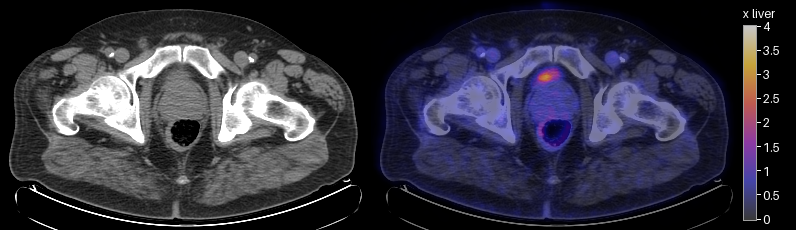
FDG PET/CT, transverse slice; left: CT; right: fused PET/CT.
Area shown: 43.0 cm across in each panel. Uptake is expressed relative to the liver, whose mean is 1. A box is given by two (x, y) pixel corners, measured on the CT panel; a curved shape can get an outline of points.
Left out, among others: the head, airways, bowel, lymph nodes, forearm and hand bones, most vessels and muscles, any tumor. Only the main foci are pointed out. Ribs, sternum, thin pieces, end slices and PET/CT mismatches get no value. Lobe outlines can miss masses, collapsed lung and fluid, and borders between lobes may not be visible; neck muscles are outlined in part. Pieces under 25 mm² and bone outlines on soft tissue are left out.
Pelvic level.
[{"structure": "urinary bladder", "location": "(164, 68)-(190, 88)", "uptake": "peak uptake 3.0 times the liver's mean"}, {"structure": "left femoral artery", "location": "(248, 53)-(257, 62)"}, {"structure": "right femoral artery", "location": "(105, 48)-(113, 57)"}, {"structure": "left femoral vein", "location": "(233, 52)-(247, 66)"}, {"structure": "right femoral vein", "location": "(114, 48)-(128, 62)"}, {"structure": "left gluteus maximus", "location": "(201, 140)-(324, 203)", "uptake": "mean uptake 0.3 times the liver's"}, {"structure": "right gluteus maximus", "location": "(47, 136)-(159, 199)", "uptake": "mean uptake 0.3 times the liver's"}, {"structure": "left iliopsoas", "location": "(263, 61)-(289, 95)", "uptake": "mean uptake 0.3 times the liver's"}, {"structure": "right iliopsoas", "location": "(71, 54)-(103, 76)", "uptake": "mean uptake 0.3 times the liver's"}, {"structure": "left hip bone around the acetabulum", "location": "(218, 88)-(251, 141)", "uptake": "mean uptake 0.4 times the liver's"}, {"structure": "left pubic bone", "location": "(183, 46)-(221, 78)", "uptake": "mean uptake 0.4 times the liver's"}, {"structure": "right hip bone", "location": "outline (165, 47) (178, 47) (179, 59) (168, 63) (153, 76) (139, 78) (134, 86) (138, 99) (139, 127) (143, 136) (143, 141) (138, 142) (108, 125) (105, 120) (132, 102) (132, 93) (119, 74) (144, 62) (157, 49)", "uptake": "mean uptake 0.6 times the liver's"}, {"structure": "coccyx or lowest sacrum", "location": "(179, 177)-(186, 182)"}, {"structure": "left femur", "location": "(235, 81)-(313, 140)", "uptake": "mean uptake 0.4 times the liver's"}, {"structure": "right femur", "location": "(53, 75)-(129, 134)", "uptake": "mean uptake 0.4 times the liver's"}]